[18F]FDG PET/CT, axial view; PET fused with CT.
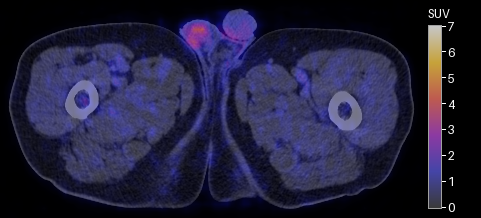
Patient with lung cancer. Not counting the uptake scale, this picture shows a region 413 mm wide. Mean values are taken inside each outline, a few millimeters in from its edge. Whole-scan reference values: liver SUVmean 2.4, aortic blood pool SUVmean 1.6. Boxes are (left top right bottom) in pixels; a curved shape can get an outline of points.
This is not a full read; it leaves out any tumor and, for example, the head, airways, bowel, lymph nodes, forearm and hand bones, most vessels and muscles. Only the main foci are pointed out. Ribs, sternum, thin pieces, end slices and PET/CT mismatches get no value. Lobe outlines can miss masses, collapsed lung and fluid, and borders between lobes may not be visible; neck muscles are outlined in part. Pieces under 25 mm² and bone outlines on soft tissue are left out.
Upper thighs.
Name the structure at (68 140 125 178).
Right gluteus maximus, SUVmean 0.6.
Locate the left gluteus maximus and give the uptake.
At (290 151 353 185); SUVmean 0.6.
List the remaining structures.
Right femur: (65 80 98 119); SUVmean 0.9
Left femur: (328 91 361 130); SUVmean 0.6